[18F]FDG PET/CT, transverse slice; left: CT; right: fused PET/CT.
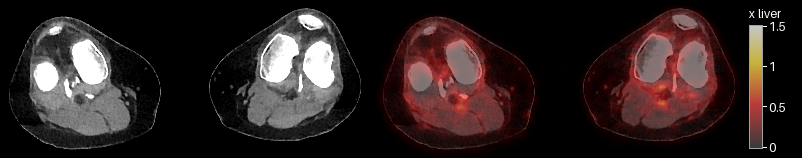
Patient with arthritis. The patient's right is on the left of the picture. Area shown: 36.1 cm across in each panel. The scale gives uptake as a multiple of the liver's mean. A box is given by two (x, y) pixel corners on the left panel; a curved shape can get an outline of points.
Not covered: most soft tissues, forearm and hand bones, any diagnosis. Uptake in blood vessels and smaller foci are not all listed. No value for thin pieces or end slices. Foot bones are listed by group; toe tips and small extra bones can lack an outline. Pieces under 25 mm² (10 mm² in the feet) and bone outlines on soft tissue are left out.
Level of the knees.
[{"structure": "left femur", "location": "(261, 33)-(333, 89)", "uptake": "about 0.1 x liver"}, {"structure": "right femur", "location": "(72, 39)-(108, 86) and (35, 59)-(60, 94)", "uptake": "about 0.1 x liver"}, {"structure": "left kneecap", "location": "(299, 13)-(323, 28)"}, {"structure": "right kneecap", "location": "(49, 25)-(60, 34)"}, {"structure": "left tibia", "location": "(299, 79)-(304, 90)"}, {"structure": "right tibia", "location": "(47, 79)-(77, 106) and (87, 91)-(94, 98)"}]